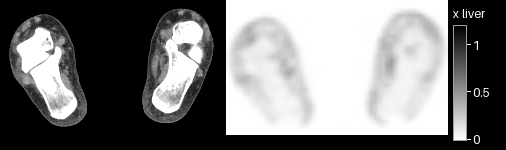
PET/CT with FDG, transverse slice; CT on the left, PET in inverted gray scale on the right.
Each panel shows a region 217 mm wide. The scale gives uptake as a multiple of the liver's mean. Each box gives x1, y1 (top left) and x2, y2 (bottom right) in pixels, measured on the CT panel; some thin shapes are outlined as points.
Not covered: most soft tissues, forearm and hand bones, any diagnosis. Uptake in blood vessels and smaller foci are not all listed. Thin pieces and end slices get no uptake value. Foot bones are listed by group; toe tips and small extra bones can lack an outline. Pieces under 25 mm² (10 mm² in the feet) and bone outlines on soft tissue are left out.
The slice passes through the ankles or feet.
The left tarsal bones are at x1=152 y1=21 x2=202 y2=112, mean uptake 0.1 times the liver's. Right tarsal bones, x1=18 y1=28 x2=76 y2=118, mean uptake 0.1 times the liver's.